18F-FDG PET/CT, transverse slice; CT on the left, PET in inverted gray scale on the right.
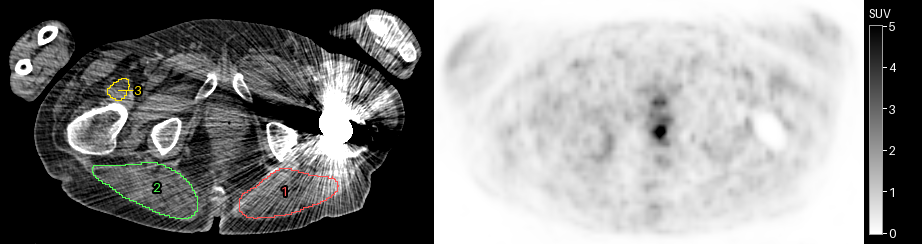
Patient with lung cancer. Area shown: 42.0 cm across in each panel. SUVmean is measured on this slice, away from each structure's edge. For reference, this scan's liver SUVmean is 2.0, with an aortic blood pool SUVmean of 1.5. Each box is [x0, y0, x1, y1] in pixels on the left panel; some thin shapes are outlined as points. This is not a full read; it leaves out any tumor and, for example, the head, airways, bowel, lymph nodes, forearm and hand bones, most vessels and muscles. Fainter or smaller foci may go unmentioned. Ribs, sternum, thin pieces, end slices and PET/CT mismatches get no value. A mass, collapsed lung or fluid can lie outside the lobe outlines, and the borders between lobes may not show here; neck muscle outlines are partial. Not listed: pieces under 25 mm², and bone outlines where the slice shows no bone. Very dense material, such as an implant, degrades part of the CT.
The slice passes through the pelvis.
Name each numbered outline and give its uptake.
1: left gluteus maximus, SUVmean about 0.7
2: right gluteus maximus, SUVmean about 0.7
3: right iliopsoas, SUVmean about 0.9
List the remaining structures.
Left hip bone: [266, 122, 297, 161]; SUVmean about 0.9
Left pubic body: [232, 73, 249, 100]; SUVmean about 1.4
Right ischium: [152, 118, 181, 155]; SUVmean about 1.2
Right pubic bone: [196, 73, 217, 98]
Coccyx or lowest sacrum: [213, 187, 223, 198]
Left femur: [318, 107, 360, 158]; SUVmean about 0.2
Right femur: [67, 102, 127, 154]; SUVmean about 0.9
There is also increased uptake at [220, 125, 231, 138] (peak over SUV 5, where the scale ends).